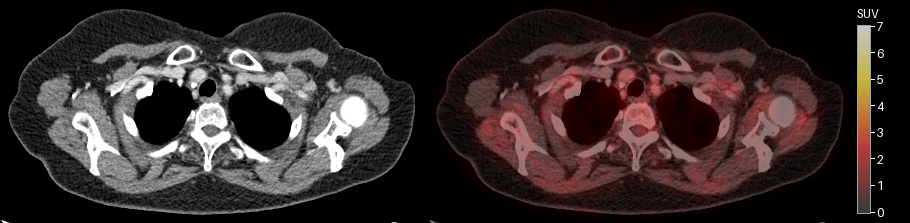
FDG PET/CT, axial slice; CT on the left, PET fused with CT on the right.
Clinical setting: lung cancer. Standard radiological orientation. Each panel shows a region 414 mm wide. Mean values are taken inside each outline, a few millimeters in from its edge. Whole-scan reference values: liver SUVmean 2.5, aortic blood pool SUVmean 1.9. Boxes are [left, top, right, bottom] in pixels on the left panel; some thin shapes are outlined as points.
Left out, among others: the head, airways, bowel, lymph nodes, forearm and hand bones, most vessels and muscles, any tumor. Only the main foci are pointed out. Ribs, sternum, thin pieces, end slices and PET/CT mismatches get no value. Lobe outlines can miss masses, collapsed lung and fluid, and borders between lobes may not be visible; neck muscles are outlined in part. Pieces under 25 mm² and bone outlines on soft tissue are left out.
Level of the thoracic inlet.
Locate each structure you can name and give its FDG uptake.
[{"structure": "left upper lobe", "location": "[230, 88, 289, 149]", "uptake": "SUVmean 0.5, well below the liver"}, {"structure": "right upper lobe", "location": "[136, 84, 195, 141]", "uptake": "SUVmean 0.5, well below the liver"}, {"structure": "left deep back muscles", "location": "[215, 147, 240, 169]", "uptake": "SUVmean 0.8"}, {"structure": "right deep back muscles", "location": "[176, 142, 203, 168]", "uptake": "SUVmean 0.7"}, {"structure": "left clavicle", "location": "[230, 50, 261, 70]", "uptake": "SUVmean 0.6"}, {"structure": "right clavicle", "location": "[167, 45, 193, 63]", "uptake": "SUVmean 1.0"}, {"structure": "left humerus", "location": "[339, 97, 366, 126]", "uptake": "SUVmean 0.6"}, {"structure": "left scapula", "location": "[315, 112, 351, 171]", "uptake": "SUVmean 0.8"}, {"structure": "right scapula", "location": "outline 78,113 87,114 103,141 119,153 103,151 97,159 98,174 91,172 87,135 73,125", "uptake": "SUVmean 1.2"}, {"structure": "vertebrae (parts of two levels)", "location": "[190, 104, 229, 169] and [232, 147, 241, 157]", "uptake": "SUVmean 1.5"}, {"structure": "right ribs", "location": "[136, 84, 152, 98] and [124, 115, 137, 135] and [152, 141, 178, 155]"}, {"structure": "left ribs", "location": "[265, 88, 281, 103] and [290, 116, 300, 137] and [235, 137, 266, 161]"}]